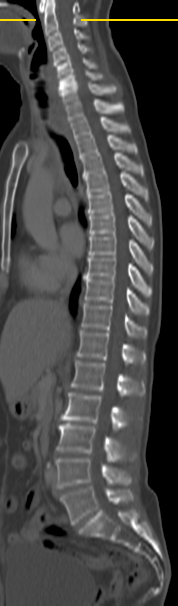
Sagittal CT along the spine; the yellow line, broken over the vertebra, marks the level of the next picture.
The slice is at C2.
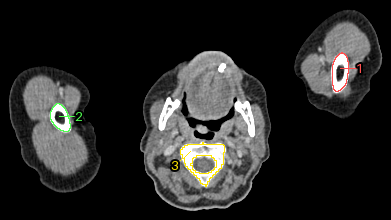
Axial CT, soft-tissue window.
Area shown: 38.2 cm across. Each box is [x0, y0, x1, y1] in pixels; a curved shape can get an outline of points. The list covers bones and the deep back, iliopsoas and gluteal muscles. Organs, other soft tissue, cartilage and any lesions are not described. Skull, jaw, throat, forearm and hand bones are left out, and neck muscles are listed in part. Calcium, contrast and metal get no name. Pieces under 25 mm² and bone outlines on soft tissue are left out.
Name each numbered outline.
1: left humerus
2: right humerus
3: C2 vertebra